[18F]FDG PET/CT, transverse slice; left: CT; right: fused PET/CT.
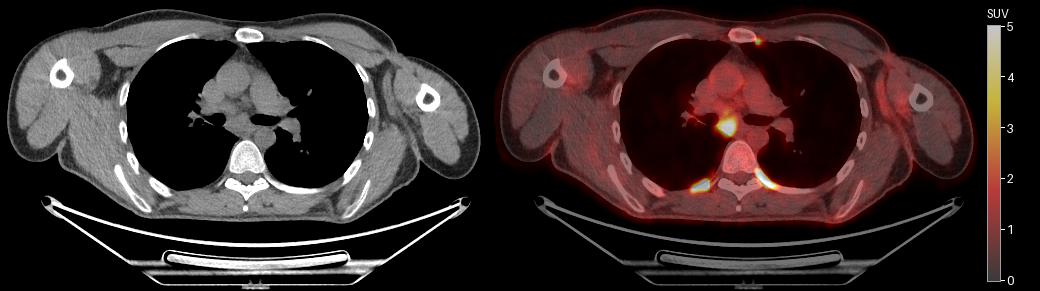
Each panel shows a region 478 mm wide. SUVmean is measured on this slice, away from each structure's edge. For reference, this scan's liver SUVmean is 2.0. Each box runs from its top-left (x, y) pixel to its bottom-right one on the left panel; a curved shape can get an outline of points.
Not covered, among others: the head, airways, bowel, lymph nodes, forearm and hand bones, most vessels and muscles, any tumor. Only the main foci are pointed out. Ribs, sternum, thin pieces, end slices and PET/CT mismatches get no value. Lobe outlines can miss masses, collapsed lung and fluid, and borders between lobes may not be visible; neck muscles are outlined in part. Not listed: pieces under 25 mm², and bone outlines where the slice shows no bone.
The slice passes through the chest.
Structures:
Lower lobe of the left lung: (264, 129) to (360, 186); mean SUV 0.3, well below the liver
Lower lobe of the right lung: (154, 127) to (237, 190); mean SUV 0.4, well below the liver
Upper lobe of the left lung: (248, 41) to (367, 145); mean SUV 0.3, well below the liver
Upper lobe of the right lung: (127, 40) to (234, 174); mean SUV 0.3, well below the liver
Aorta: (217, 61) to (250, 93) and (254, 126) to (276, 148); mean SUV 1.3, below the liver
Pulmonary artery: (251, 76) to (299, 131); mean SUV 1.3, below the liver
Left paraspinal muscles: (251, 191) to (289, 209); mean SUV 0.7
Right paraspinal muscles: (203, 190) to (241, 210); mean SUV 0.9
Left humerus: (416, 84) to (439, 111); mean SUV 0.3
Right humerus: (50, 59) to (72, 87); mean SUV 0.5
Left scapula: (345, 181) to (369, 215)
Right scapula: outline (116, 165) (120, 167) (130, 187) (147, 204) (150, 209) (148, 211) (141, 209) (128, 193) (115, 172)
Sternum: (236, 28) to (262, 42)
Vertebrae (parts of two levels): (230, 141) to (263, 172) and (256, 179) to (264, 183) and (225, 181) to (268, 198); mean SUV 1.5
Right ribs: (156, 37) to (186, 51) and (120, 85) to (128, 106) and (120, 123) to (126, 143) and (128, 154) to (138, 173) and (150, 180) to (170, 196)
Left ribs: (311, 38) to (331, 48) and (357, 67) to (368, 82) and (367, 101) to (374, 117) and (363, 134) to (372, 149) and (342, 162) to (359, 184) and (264, 172) to (318, 193)
Focal uptake in the chest, right of the midline, next to the lower lobe of the right lung and the right paraspinal muscles, at (197, 178) to (216, 192): peak above the display maximum of SUV 5. There is a focus of increased uptake at the edge of a left rib (peak above the display maximum of SUV 5), at (262, 168) to (282, 188). A focus of increased uptake lies in the chest, near the midline, next to the lower lobe of the right lung, at (222, 117) to (243, 136); peak above the display maximum of SUV 5.